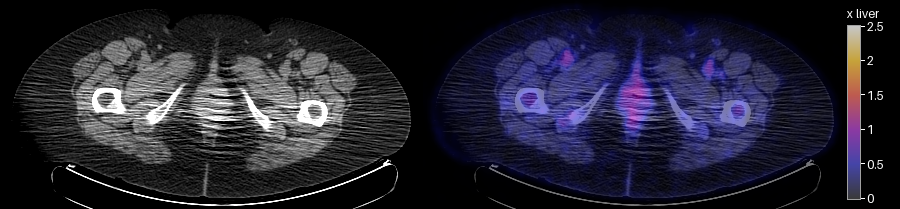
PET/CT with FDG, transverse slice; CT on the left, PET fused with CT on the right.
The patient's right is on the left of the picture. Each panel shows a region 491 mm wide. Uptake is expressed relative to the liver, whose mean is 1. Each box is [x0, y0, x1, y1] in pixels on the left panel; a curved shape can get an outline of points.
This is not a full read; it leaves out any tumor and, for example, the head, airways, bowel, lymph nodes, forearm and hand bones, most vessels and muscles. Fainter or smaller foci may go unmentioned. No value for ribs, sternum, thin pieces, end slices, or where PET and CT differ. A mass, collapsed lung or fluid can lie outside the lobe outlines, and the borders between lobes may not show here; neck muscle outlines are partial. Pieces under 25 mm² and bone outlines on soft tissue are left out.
Pelvic level.
| Structure | Location | Uptake |
|---|---|---|
| left gluteus maximus | [250, 132, 331, 170] | mean uptake 0.2 times the liver's |
| right gluteus maximus | [82, 118, 168, 162] | mean uptake 0.3 times the liver's |
| left inferior pubic (ischiopubic) ramus and ischium | outline 242,90 254,106 270,121 268,130 265,130 252,116 | - |
| right inferior pubic (ischiopubic) ramus and ischium | outline 180,86 179,93 164,116 153,124 149,123 146,118 147,114 164,103 | mean uptake 0.5 times the liver's |
| left femur | [296, 100, 327, 125] | mean uptake 0.5 times the liver's |
| right femur | [91, 87, 125, 113] | mean uptake 0.6 times the liver's |